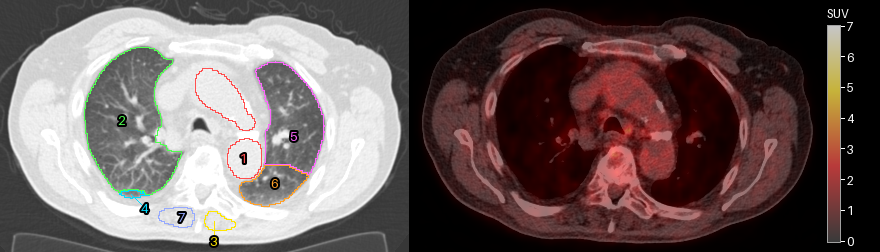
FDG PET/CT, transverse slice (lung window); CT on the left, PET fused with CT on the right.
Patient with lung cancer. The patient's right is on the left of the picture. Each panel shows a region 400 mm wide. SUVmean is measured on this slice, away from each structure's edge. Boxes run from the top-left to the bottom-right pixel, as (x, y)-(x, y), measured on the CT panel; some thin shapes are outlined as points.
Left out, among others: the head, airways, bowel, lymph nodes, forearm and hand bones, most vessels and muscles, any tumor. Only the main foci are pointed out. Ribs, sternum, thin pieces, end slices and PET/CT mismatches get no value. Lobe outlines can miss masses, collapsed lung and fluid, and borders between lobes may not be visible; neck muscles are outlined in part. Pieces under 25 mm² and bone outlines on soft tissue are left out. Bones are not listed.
The slice passes through the chest.
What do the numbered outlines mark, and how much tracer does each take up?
1: aorta, SUVmean 1.7
2: right upper lobe, SUVmean 0.6
3: left deep back muscles, SUVmean 0.8
4: right lower lobe
5: left upper lobe, SUVmean 0.7
6: left lower lobe, SUVmean 0.7
7: right deep back muscles, SUVmean 0.7